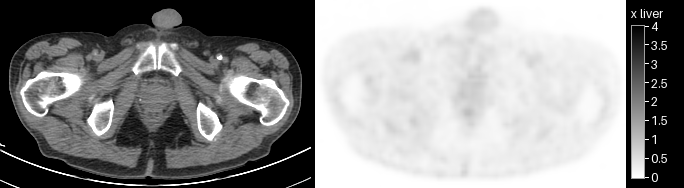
FDG PET/CT, axial slice; CT on the left, PET in inverted gray scale on the right.
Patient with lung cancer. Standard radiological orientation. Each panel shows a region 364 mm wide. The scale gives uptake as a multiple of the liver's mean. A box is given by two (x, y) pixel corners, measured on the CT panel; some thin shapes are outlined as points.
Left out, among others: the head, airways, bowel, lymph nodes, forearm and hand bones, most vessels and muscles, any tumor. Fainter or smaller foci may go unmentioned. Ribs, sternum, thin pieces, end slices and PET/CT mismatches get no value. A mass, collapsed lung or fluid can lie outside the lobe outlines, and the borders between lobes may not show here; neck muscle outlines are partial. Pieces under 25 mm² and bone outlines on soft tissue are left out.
Pelvic level.
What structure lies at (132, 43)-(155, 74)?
Right pubic bone, mean uptake 0.5 times the liver's.
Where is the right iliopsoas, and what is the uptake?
At (59, 53)-(82, 67); mean uptake 0.3 times the liver's.
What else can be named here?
Left iliopsoas: (233, 57)-(256, 72); mean uptake 0.3 times the liver's
Right gluteus maximus: (33, 118)-(136, 165); mean uptake 0.3 times the liver's
Left gluteus maximus: (168, 125)-(267, 167); mean uptake 0.3 times the liver's
Left femur: (229, 75)-(288, 125); mean uptake 0.2 times the liver's
Left pubic bone: (158, 43)-(180, 75); mean uptake 0.5 times the liver's
Right ischium: (88, 100)-(113, 135); mean uptake 0.6 times the liver's
Left ischium: (197, 103)-(221, 140); mean uptake 0.4 times the liver's
Right femur: (21, 71)-(81, 116); mean uptake 0.3 times the liver's